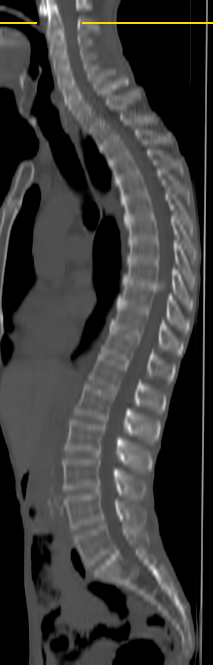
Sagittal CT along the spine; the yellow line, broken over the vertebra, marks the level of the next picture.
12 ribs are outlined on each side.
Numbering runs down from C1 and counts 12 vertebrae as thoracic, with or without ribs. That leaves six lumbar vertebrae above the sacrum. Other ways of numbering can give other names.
The line crosses the C2 vertebral body.
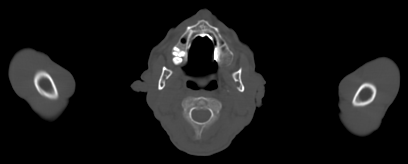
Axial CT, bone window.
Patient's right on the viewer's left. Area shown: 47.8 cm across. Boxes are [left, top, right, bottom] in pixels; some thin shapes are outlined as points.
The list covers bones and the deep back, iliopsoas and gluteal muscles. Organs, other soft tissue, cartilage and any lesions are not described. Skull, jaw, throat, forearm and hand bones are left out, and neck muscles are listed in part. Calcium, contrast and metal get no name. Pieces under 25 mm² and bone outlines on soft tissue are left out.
| Structure | Location |
|---|---|
| C2 vertebra | [182, 97, 220, 139] |
| left humerus | [352, 81, 376, 107] |
| right humerus | [33, 69, 58, 99] |